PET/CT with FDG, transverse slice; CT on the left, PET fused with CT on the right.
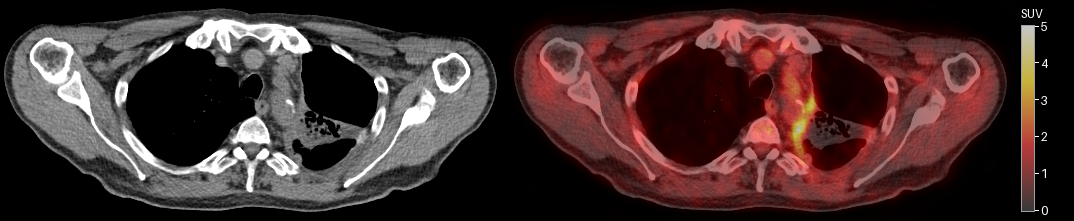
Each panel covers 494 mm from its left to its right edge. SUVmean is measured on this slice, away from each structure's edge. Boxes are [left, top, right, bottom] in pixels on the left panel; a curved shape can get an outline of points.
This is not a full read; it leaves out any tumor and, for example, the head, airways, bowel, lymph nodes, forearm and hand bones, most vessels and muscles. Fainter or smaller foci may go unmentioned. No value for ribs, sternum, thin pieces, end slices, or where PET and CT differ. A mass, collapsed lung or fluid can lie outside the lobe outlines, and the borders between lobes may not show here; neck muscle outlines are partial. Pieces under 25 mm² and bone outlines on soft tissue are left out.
The slice passes through the chest.
[{"structure": "left lower lobe", "location": "[297, 136, 354, 168]"}, {"structure": "left upper lobe", "location": "[301, 49, 376, 126]", "uptake": "SUVmean 0.4"}, {"structure": "right upper lobe", "location": "[127, 49, 254, 165]", "uptake": "SUVmean 0.4"}, {"structure": "aorta", "location": "[274, 95, 294, 123]"}, {"structure": "left deep back muscles", "location": "[255, 167, 288, 189]", "uptake": "SUVmean 1.0"}, {"structure": "right deep back muscles", "location": "[212, 166, 245, 188]", "uptake": "SUVmean 0.9"}, {"structure": "left clavicle", "location": "[269, 35, 281, 52]"}, {"structure": "right clavicle", "location": "[215, 28, 230, 51]"}, {"structure": "left humerus", "location": "[432, 52, 469, 93]", "uptake": "SUVmean 0.6"}, {"structure": "right humerus", "location": "[29, 37, 72, 86]", "uptake": "SUVmean 0.7"}, {"structure": "left scapula", "location": "outline 423,88 428,90 435,99 434,107 428,116 419,123 405,127 389,149 370,168 345,185 349,178 360,173 389,146 405,112 419,100", "uptake": "SUVmean 0.8"}, {"structure": "right scapula", "location": "outline 74,71 80,75 98,129 128,155 143,178 138,176 125,155 97,131 82,108 58,94 58,87", "uptake": "SUVmean 1.0"}, {"structure": "sternum", "location": "[223, 20, 279, 40]"}, {"structure": "vertebrae (parts of two levels)", "location": "[235, 116, 268, 143] and [234, 149, 245, 157] and [257, 149, 268, 157] and [214, 158, 234, 172] and [268, 159, 285, 174] and [246, 162, 256, 191]", "uptake": "SUVmean 1.9"}, {"structure": "right ribs", "location": "[186, 33, 204, 48] and [147, 42, 171, 61] and [115, 82, 126, 106] and outline 124,130 130,132 158,164 171,170 190,169 216,152 225,152 211,171 174,174 144,160 132,148"}, {"structure": "left ribs", "location": "[292, 36, 311, 52] and [332, 45, 353, 61] and [375, 78, 387, 94] and [372, 109, 384, 135] and [274, 153, 299, 173]"}]
Focal uptake in the chest, left of the midline, next to the aorta, at [282, 122, 295, 142]: peak SUV 4.8 in this picture. There is a focus of increased uptake in the chest, left of the midline, next to the left upper lobe and the aorta (peak SUV 4.0 in this picture), at [297, 97, 304, 111].